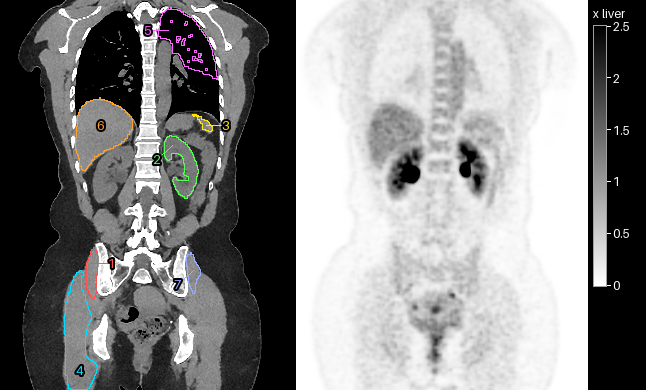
PET/CT with FDG, coronal slice; left: CT; right: PET, darker meaning more uptake.
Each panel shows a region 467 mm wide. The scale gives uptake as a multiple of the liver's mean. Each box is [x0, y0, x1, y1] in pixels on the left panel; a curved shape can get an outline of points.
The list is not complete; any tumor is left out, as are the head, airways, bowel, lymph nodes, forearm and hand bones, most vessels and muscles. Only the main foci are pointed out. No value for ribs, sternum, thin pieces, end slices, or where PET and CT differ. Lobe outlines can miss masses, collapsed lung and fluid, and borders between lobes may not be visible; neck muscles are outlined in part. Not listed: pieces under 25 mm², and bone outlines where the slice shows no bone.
The plane lies in the back part of the trunk.
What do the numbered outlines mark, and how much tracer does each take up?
1: right gluteus medius, about 0.3 x liver
2: left kidney, about 1.2 x liver
3: spleen
4: right gluteus maximus, about 0.3 x liver
5: upper lobe of the left lung, about 0.2 x liver
6: liver, here 1.0 times the whole liver's mean
7: left gluteus medius, about 0.2 x liver
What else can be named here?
Right adrenal: [128, 132, 131, 139]
Right kidney: [93, 145, 132, 201] and [119, 172, 124, 178]; about 1.5 x liver
Lower lobe of the left lung: [167, 67, 218, 118]; about 0.2 x liver
Lower lobe of the right lung: [75, 51, 141, 123]; about 0.3 x liver
Middle lobe of the right lung: [76, 69, 98, 81]
Upper lobe of the right lung: [77, 10, 140, 73]; about 0.2 x liver
Pancreas: [186, 134, 204, 148]; about 0.7 x liver
Stomach with its contents: [166, 112, 192, 130]; about 0.8 x liver
Aorta: [156, 41, 171, 119]; about 0.8 x liver
Pulmonary artery: [175, 60, 181, 66]
Left paraspinal muscles: [159, 235, 176, 245] and [149, 0, 160, 5]
Right paraspinal muscles: outline 121,231 125,231 125,233 127,234 119,242 117,251 115,249 114,244 112,243 112,239 118,239 121,234 and [126, 0, 139, 8]
Left gluteus maximus: [191, 276, 224, 389]; about 0.3 x liver
Left psoas muscle: [161, 169, 174, 215]; about 0.2 x liver
Right psoas muscle: [119, 171, 133, 206]; about 0.4 x liver
Left iliac bone: [172, 246, 187, 296]; about 0.6 x liver
Left pelvic bone: [173, 314, 193, 363]; about 0.5 x liver
Right iliac bone: [96, 242, 111, 294]; about 0.6 x liver
Right ischium: [93, 314, 109, 359]; about 0.5 x liver
Sacrum: [110, 256, 132, 290] and [151, 260, 172, 291] and [133, 269, 150, 283]; about 0.6 x liver
Left scapula: outline 208,4 215,4 215,6 209,11 209,13 212,18 215,20 216,22 218,22 218,24 220,25 223,32 223,35 225,37 225,39 229,42 229,44 231,45 231,48 228,48 227,49 225,48 224,37 222,34 221,29 219,28 219,26 214,23 210,17 207,14 204,13 202,10 195,10 193,9 192,6 192,5 195,7 204,7
Right scapula: outline 60,7 63,7 64,10 65,11 66,11 66,13 71,17 78,17 79,16 80,17 82,17 83,16 85,16 86,15 88,15 87,15 86,16 84,16 83,17 83,18 79,18 76,21 75,21 74,22 74,23 70,27 70,29 68,31 68,34 67,35 67,41 66,42 66,51 60,51 60,50 59,49 60,48 60,46 62,46 63,45 64,45 65,44 65,41 66,41 67,40 67,30 68,29 68,27 71,24 71,19 70,18 68,18 68,17 66,15 65,15 64,14 60,14 60,12 59,11 59,10 60,9 and [90, 9, 97, 14]
Vertebrae (parts of 16 levels): [133, 2, 154, 11] and [148, 10, 157, 16] and [133, 11, 140, 20] and [138, 25, 156, 39] and [141, 40, 156, 53] and [142, 55, 154, 65] and [143, 67, 153, 79] and [141, 81, 153, 93] and [141, 95, 154, 106] and [140, 109, 156, 121] and [137, 125, 158, 138] and [135, 141, 158, 156] and [135, 161, 160, 178] and [135, 182, 158, 193] and [125, 204, 141, 228] and [148, 205, 165, 218] and [131, 219, 156, 249] and [126, 237, 130, 245] and [154, 240, 158, 246] and [128, 246, 156, 260]; about 0.6 x liver
Right ribs: [128, 14, 131, 16] and [135, 26, 137, 30] and [82, 29, 89, 39] and [76, 49, 80, 61] and [72, 69, 75, 80] and [70, 86, 74, 96] and [70, 100, 73, 110] and [72, 115, 75, 129] and [71, 136, 73, 148] and [75, 161, 78, 171] and [82, 182, 86, 190]
Left ribs: [159, 7, 165, 13] and [192, 16, 204, 28] and [156, 22, 158, 28] and [210, 37, 215, 49] and [215, 57, 219, 66] and [218, 76, 221, 88] and [219, 95, 223, 105] and [220, 111, 221, 121] and [220, 131, 223, 143] and [217, 157, 220, 168] and [208, 182, 212, 189]
On PET there is increased uptake at [163, 144, 182, 176], [177, 174, 183, 188] and [179, 164, 184, 166], in or next to the left kidney (highest among them: peak above the display maximum of 2.5 x liver). Increased uptake in or close to the right kidney lies at [97, 155, 122, 188] and [117, 151, 121, 159]; brightest of these: peak above the display maximum of 2.5 x liver.